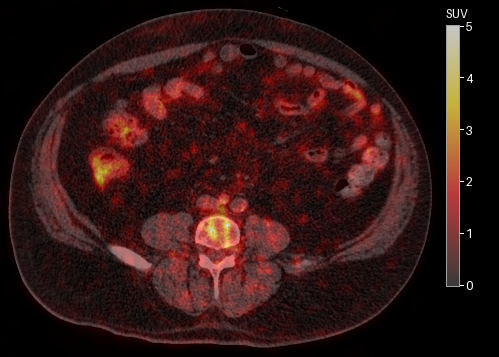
PET/CT with FDG, axial slice; PET fused with CT.
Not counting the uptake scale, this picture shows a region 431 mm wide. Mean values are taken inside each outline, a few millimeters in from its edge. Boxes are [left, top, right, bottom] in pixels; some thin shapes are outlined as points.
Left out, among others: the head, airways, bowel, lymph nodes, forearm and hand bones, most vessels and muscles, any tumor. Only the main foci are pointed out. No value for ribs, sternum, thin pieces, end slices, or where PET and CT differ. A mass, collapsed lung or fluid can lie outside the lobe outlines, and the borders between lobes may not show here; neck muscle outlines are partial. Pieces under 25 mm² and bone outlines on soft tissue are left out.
Lower abdomen, at the iliac crests.
The left common iliac artery is at [231, 197, 247, 212]. Right common iliac artery at [219, 193, 227, 203]. Inferior vena cava at [197, 195, 215, 208]. Left deep back muscles, [222, 269, 279, 314], SUVmean 0.8. Right deep back muscles [156, 264, 210, 311]: SUVmean 0.8. The left psoas is at [245, 217, 286, 254], SUVmean 1.0. Right psoas, [143, 213, 190, 248], SUVmean 0.7. Left ilium: [288, 258, 315, 271]. Right ilium, [107, 244, 152, 271], SUVmean 0.9. The vertebra is at [196, 217, 239, 248] and outline 200,257 207,258 216,266 225,258 233,258 232,266 219,270 216,299 213,275 209,269 199,265, SUVmean 2.5.